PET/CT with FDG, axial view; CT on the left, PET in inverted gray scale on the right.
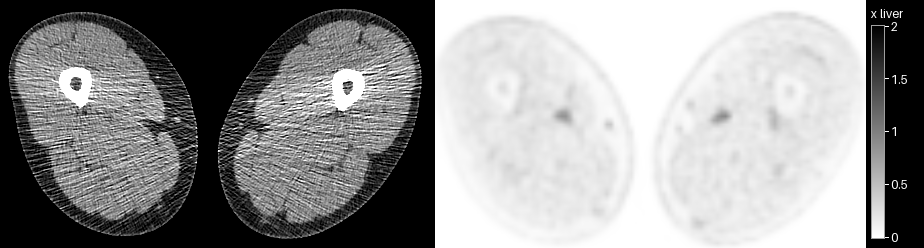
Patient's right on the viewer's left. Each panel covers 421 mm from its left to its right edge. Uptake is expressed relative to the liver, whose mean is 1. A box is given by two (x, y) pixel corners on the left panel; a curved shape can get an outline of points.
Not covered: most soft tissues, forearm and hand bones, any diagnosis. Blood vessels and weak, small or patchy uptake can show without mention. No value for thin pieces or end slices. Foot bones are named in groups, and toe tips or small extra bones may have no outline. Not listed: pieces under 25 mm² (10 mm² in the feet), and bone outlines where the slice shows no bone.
Thighs.
Anatomy and uptake:
Left femur: (331, 69)-(364, 110); mean uptake 0.1 times the liver's
Right femur: (58, 67)-(92, 107); mean uptake 0.2 times the liver's